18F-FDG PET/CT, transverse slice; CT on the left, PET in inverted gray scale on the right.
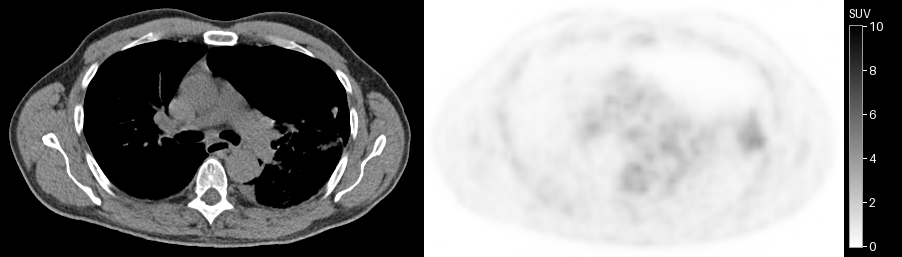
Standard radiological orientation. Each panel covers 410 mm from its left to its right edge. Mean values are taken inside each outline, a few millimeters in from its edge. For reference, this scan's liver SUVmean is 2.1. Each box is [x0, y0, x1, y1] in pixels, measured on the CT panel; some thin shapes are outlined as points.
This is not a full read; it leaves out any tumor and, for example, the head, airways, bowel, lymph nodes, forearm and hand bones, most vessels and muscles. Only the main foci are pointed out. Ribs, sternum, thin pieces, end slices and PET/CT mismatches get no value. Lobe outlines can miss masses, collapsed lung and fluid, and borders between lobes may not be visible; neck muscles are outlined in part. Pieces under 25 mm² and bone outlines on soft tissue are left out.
The slice passes through the chest.
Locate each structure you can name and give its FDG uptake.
Structures:
- Lower lobe of the right lung: [118, 144, 207, 199]; mean SUV 0.8, well below the liver
- Upper lobe of the left lung: [209, 46, 348, 138]; mean SUV 0.2, well below the liver
- Upper lobe of the right lung: [85, 41, 205, 186]; mean SUV 0.5, well below the liver
- Aorta: [226, 149, 259, 182] and [182, 73, 216, 105]; mean SUV 1.6, below the liver
- Pulmonary artery: outline 226,86 238,92 245,108 264,129 270,144 270,151 264,157 249,146 228,120 191,125 192,121 214,108; mean SUV 1.6, below the liver
- Left paraspinal muscles: [215, 212, 256, 232]; mean SUV 0.8
- Right paraspinal muscles: [165, 209, 204, 229]; mean SUV 0.7
- Left scapula: outline 381,135 384,136 385,142 380,153 365,163 359,181 336,199 340,191 348,188 357,180 361,172 361,164 371,153 376,140
- Right scapula: outline 49,133 56,137 67,158 72,176 91,190 99,200 98,204 68,174 62,153 43,141 43,137
- Sternum: [204, 30, 237, 45]
- Vertebra: [188, 159, 233, 222]; mean SUV 2.4
- Right ribs: [122, 36, 148, 49] and [82, 66, 96, 88] and [75, 107, 82, 134] and [88, 155, 113, 194]
- Left ribs: [290, 43, 315, 57] and [337, 72, 350, 92] and [349, 110, 356, 137] and [323, 158, 345, 197]
There is a focus of increased uptake in the chest, left of the midline (SUV up to 3.7 here), at [319, 129, 338, 147].